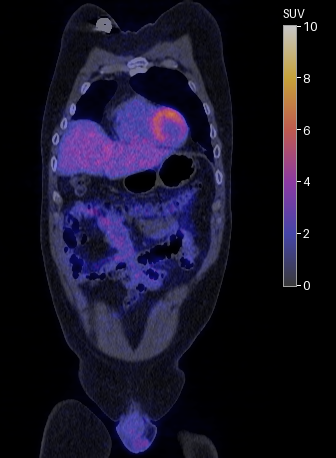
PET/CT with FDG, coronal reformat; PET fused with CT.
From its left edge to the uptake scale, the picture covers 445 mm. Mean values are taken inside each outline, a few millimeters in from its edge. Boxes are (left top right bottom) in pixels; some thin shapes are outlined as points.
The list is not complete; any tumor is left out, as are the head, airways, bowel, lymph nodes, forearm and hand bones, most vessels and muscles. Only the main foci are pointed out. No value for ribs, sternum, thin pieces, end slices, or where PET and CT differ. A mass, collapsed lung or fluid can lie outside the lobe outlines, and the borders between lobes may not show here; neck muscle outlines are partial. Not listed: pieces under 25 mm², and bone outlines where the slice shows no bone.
The plane lies in the front part of the trunk.
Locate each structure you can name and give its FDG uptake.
[{"structure": "liver", "location": "(57 120 174 179)", "uptake": "mean SUV 3.1"}, {"structure": "middle lobe of the right lung", "location": "(74 84 111 121)", "uptake": "mean SUV 0.4"}, {"structure": "upper lobe of the left lung", "location": "outline 153,68 161,69 162,71 176,71 182,75 188,89 201,103 202,112 206,116 209,145 212,152 211,159 207,157 207,148 192,138 191,128 186,123 186,118 181,112 176,108 144,97 132,87 130,81 133,77 145,75 147,71", "uptake": "mean SUV 0.3"}, {"structure": "upper lobe of the right lung", "location": "(97 83 115 93)"}, {"structure": "stomach with its contents", "location": "(123 152 195 194)", "uptake": "mean SUV 0.1"}, {"structure": "heart muscle", "location": "(153 107 187 147)", "uptake": "mean SUV 4.3"}, {"structure": "left ventricle", "location": "(162 113 183 144)", "uptake": "mean SUV 3.0"}, {"structure": "right ventricle", "location": "(116 96 162 145)", "uptake": "mean SUV 2.3"}, {"structure": "sternum", "location": "(128 56 147 74)"}, {"structure": "right ribs", "location": "(81 83 89 93) and (70 105 75 115) and (60 118 66 129) and (52 133 58 144) and (51 158 56 170) and (53 191 58 198)"}, {"structure": "left ribs", "location": "(188 83 195 91) and (203 103 208 113) and (210 124 215 138) and (213 146 218 159) and (216 171 220 183)"}]